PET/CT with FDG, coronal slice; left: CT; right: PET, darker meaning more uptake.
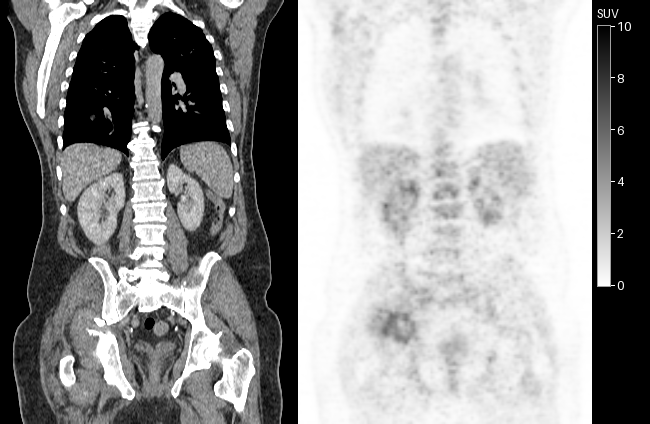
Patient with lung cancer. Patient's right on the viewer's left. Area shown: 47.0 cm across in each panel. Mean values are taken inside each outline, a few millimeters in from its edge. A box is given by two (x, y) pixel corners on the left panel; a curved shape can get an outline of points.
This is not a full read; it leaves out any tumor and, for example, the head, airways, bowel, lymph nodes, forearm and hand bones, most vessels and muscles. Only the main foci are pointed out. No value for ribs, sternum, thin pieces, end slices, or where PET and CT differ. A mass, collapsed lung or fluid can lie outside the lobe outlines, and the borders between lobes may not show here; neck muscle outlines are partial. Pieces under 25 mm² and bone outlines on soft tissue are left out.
The plane lies in the back part of the trunk.
Outlined structures:
Left kidney: (167, 165)-(203, 230); SUVmean 2.9, above the liver
Right kidney: (77, 173)-(123, 243); SUVmean 2.7, above the liver
Liver: (60, 143)-(121, 202); SUVmean 2.2
Left lower lobe: (161, 60)-(230, 158) and (152, 49)-(158, 53); SUVmean 0.3, well below the liver
Right lower lobe: (63, 69)-(133, 147); SUVmean 0.5, well below the liver
Left upper lobe: (148, 13)-(217, 80); SUVmean 0.4, well below the liver
Right upper lobe: (71, 15)-(138, 82); SUVmean 0.3, well below the liver
Spleen: (179, 143)-(233, 198); SUVmean 2.2, similar to the liver
Aorta: (145, 54)-(163, 123); SUVmean 1.4, below the liver
Pulmonary artery: (171, 73)-(184, 91)
Right gluteus maximus: (43, 319)-(56, 363) and (67, 411)-(78, 423) and (49, 379)-(57, 391); SUVmean 0.7
Left gluteus medius: (207, 263)-(252, 344); SUVmean 1.0
Right gluteus medius: (53, 263)-(100, 339); SUVmean 1.2
Left gluteus minimus: outline (208, 311) (214, 315) (218, 323) (227, 328) (233, 336) (233, 344) (228, 344) (223, 336) (213, 329) (207, 316); SUVmean 1.4
Left psoas: (165, 203)-(186, 269); SUVmean 0.9
Left iliopsoas: (185, 268)-(193, 280)
Right psoas: (120, 203)-(131, 247); SUVmean 0.9
Left ilium, acetabulum and ischium: outline (209, 251) (214, 251) (220, 258) (211, 268) (205, 288) (200, 296) (200, 305) (203, 322) (213, 334) (219, 334) (217, 338) (219, 342) (217, 346) (206, 353) (209, 360) (208, 367) (192, 370) (189, 374) (183, 376) (178, 391) (173, 397) (171, 395) (171, 385) (173, 381) (183, 376) (190, 338) (192, 337) (192, 323) (183, 316) (185, 289) (192, 289) (200, 284) (203, 279) (200, 268) (206, 253); SUVmean 1.4
Right hip bone: outline (89, 257) (98, 257) (105, 261) (109, 273) (116, 281) (114, 303) (116, 304) (118, 320) (108, 325) (104, 324) (103, 327) (105, 330) (109, 330) (116, 340) (123, 376) (134, 392) (132, 399) (123, 397) (116, 384) (107, 382) (104, 370) (93, 354) (98, 342) (98, 336) (90, 333) (89, 330) (101, 329) (94, 319) (99, 317) (102, 312) (104, 287) (98, 270) (89, 262); SUVmean 1.9 outside the foci
Sacrum: (115, 280)-(184, 318); SUVmean 2.2
Right clavicle: (81, 0)-(92, 3)
Left femur: (204, 345)-(254, 412); SUVmean 1.1
Right femur: (59, 355)-(74, 387); SUVmean 0.6
Left humerus: (219, 0)-(242, 8); SUVmean 0.9
Right humerus: (45, 0)-(61, 10)
Right scapula: outline (77, 0) (84, 2) (84, 12) (78, 18) (73, 18) (66, 23) (59, 36) (45, 86) (43, 115) (41, 117) (37, 112) (37, 79) (38, 69) (51, 29) (49, 11) (58, 9) (62, 2) (76, 2); SUVmean 1.2
Vertebrae (parts of 13 levels): (117, 0)-(135, 5) and (136, 0)-(162, 12) and (131, 11)-(151, 27) and (133, 28)-(147, 42) and (139, 43)-(144, 46) and (136, 122)-(145, 125) and outline (141, 128) (147, 128) (147, 130) (144, 132) (147, 138) (151, 139) (152, 142) (134, 142) (131, 145) (127, 145) (139, 138) (141, 133) (135, 132) (135, 129) and (153, 128)-(159, 130) and (129, 144)-(155, 160) and (131, 161)-(158, 179) and (131, 180)-(164, 200) and (132, 203)-(165, 220) and (134, 225)-(165, 243) and (131, 248)-(163, 265) and (119, 268)-(168, 286); SUVmean 2.7
Right ribs: (115, 9)-(129, 16) and (90, 15)-(106, 23) and (77, 34)-(83, 42) and (70, 53)-(75, 61) and (65, 68)-(71, 76) and (61, 83)-(67, 91) and (59, 99)-(64, 110) and (58, 116)-(62, 127) and (57, 137)-(62, 147) and (56, 167)-(60, 179) and (61, 204)-(64, 213)
Left ribs: (164, 0)-(183, 14) and (153, 11)-(156, 18) and (193, 21)-(203, 27) and (206, 36)-(213, 42) and (214, 51)-(220, 59) and (216, 68)-(222, 76) and (220, 84)-(226, 93) and (223, 101)-(229, 112) and (226, 120)-(233, 130) and (232, 144)-(236, 155) and (235, 174)-(238, 181) and (230, 208)-(234, 215)
Increased uptake in or close to the left kidney lies at (174, 180)-(178, 185) and (186, 212)-(194, 220); highest among them: peak SUV 5.1 in this picture. On PET there is increased uptake at (85, 203)-(91, 207) and (102, 182)-(119, 196), in or next to the right kidney (highest among them: peak SUV 5.8 in this picture).
A focus of increased uptake lies at the edge of the right ilium, at (83, 311)-(111, 342); peak SUV 5.7 in this picture. There is a focus of increased uptake in the right ilium (peak SUV 5.2 in this picture), at (103, 313)-(110, 322).
There is also increased uptake at (112, 328)-(116, 333) and (113, 323)-(115, 325) (highest among them: peak SUV 4.3 in this picture).